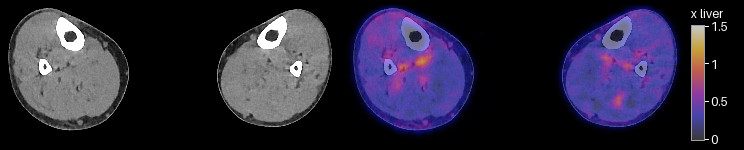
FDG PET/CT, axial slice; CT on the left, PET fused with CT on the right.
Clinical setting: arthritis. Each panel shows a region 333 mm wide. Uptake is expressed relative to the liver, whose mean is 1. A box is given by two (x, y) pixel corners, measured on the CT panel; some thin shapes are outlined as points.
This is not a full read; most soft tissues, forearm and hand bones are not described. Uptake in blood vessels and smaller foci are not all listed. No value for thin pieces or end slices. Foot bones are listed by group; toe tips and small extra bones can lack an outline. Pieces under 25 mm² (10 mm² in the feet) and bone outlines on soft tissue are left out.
The slice passes through the lower legs.
Left fibula: (290, 59)-(303, 77). Right fibula at (39, 58)-(51, 75). Left tibia, (258, 16)-(287, 49), about 0.1 x liver. Right tibia (56, 16)-(84, 51): about 0.1 x liver.